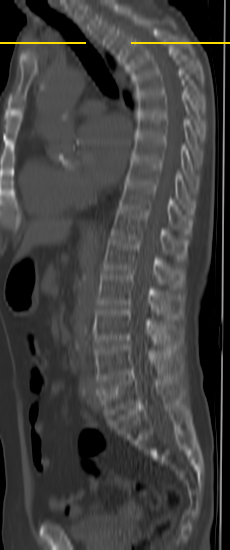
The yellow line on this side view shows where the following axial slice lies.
The line runs through the body of T3.
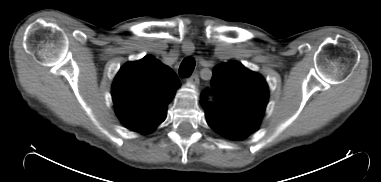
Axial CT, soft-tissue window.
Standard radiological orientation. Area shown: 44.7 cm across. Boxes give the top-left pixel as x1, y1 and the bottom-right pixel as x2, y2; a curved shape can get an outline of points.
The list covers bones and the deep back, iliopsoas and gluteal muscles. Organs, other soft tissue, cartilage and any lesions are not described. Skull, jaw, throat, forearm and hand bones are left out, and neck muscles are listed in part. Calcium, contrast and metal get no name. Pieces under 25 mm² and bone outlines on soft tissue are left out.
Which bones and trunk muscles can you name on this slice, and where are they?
Part of T2: x1=182 y1=84 x2=196 y2=93. The T3 vertebra is at x1=172 y1=94 x2=199 y2=113. Part of T4: outline 171,132 174,136 183,139 193,138 198,133 200,134 199,138 187,147 185,162 182,161 183,154 180,146 168,135 and x1=173 y1=114 x2=197 y2=128. Left rib 1: x1=242 y1=61 x2=257 y2=70. The left rib 2 is at x1=267 y1=77 x2=275 y2=90. The left rib 3 is at x1=266 y1=102 x2=272 y2=115. Left rib 4: x1=197 y1=113 x2=206 y2=128 and x1=252 y1=130 x2=263 y2=141. The left rib 5 is at x1=214 y1=140 x2=231 y2=147. Right rib 1: x1=129 y1=53 x2=144 y2=60. The right rib 2 is at x1=108 y1=64 x2=118 y2=78. Right rib 3: x1=106 y1=94 x2=111 y2=106. Right rib 4: x1=119 y1=128 x2=136 y2=137 and x1=160 y1=111 x2=171 y2=126. Left clavicle: x1=208 y1=27 x2=252 y2=41. Right clavicle: x1=131 y1=22 x2=182 y2=39. Left humerus at x1=314 y1=36 x2=359 y2=83. Right humerus: x1=24 y1=20 x2=68 y2=66. Left scapula at outline 312,67 329,86 316,90 292,122 253,152 252,146 262,142 297,111 302,98 301,84 and x1=300 y1=45 x2=309 y2=48. Right scapula at outline 68,51 79,68 79,94 101,127 121,138 120,144 95,125 66,78 51,71 52,66 60,62 and x1=73 y1=31 x2=85 y2=40. The left paraspinal muscles are at x1=190 y1=141 x2=213 y2=158. The right paraspinal muscles are at x1=154 y1=140 x2=179 y2=158.